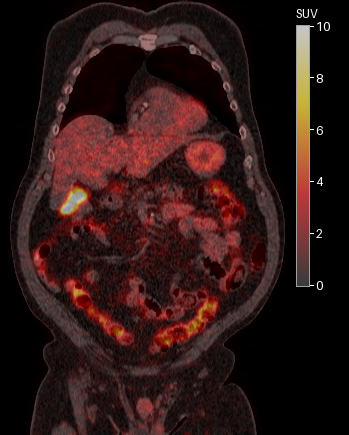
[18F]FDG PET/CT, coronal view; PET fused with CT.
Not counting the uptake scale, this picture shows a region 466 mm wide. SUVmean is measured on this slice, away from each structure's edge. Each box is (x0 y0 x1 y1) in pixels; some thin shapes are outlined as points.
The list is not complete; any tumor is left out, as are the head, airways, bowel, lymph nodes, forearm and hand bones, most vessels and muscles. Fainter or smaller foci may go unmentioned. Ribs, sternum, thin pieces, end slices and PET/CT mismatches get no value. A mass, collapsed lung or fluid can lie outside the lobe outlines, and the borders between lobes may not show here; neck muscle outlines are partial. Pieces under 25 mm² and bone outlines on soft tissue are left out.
The plane lies in the front part of the trunk.
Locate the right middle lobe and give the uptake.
At (60 81 125 125); SUVmean 0.4, well below the liver.
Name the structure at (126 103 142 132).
Right atrium, SUVmean 1.3, below the liver.
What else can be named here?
Left upper lobe: outline 170,47 184,47 190,54 195,54 208,62 211,68 216,71 225,92 228,106 234,116 238,132 234,132 221,123 208,105 197,96 184,89 181,85 156,76 149,70 147,65 149,56 160,49 169,49; SUVmean 0.3, well below the liver
Left ribs: (189 45 200 53) and (212 62 220 70) and (223 82 230 91) and (231 101 236 110) and (239 126 244 138) and (245 156 251 166)
Left ventricle: (187 109 204 125); SUVmean 2.1, similar to the liver
Myocardium: (176 101 209 130); SUVmean 2.9, above the liver
Right ribs: (90 49 98 57) and (74 67 79 74) and (64 86 70 93) and (59 103 64 111) and (53 126 58 134) and (48 148 53 160)
Sternum: (138 34 155 50)
Portal and splenic vein: (137 201 148 207) and (113 165 120 173)
Liver: (49 114 187 209); SUVmean 2.2
Stomach: (184 141 225 177); SUVmean 3.1, above the liver
Pancreas: (140 182 181 200) and (125 199 137 213); SUVmean 1.3, below the liver
Right ventricle: (141 84 190 136); SUVmean 1.5, below the liver
Right upper lobe: (76 45 142 87); SUVmean 0.4, well below the liver
There is increased uptake outside the named organs at (182 300 216 335), (157 330 173 344), (71 287 84 297), (112 326 123 336) and (95 313 106 325) (brightest of these: peak SUV 6.4 in this picture). Uptake is also increased at (59 186 87 215) (peak above SUV 10, the top of the scale).